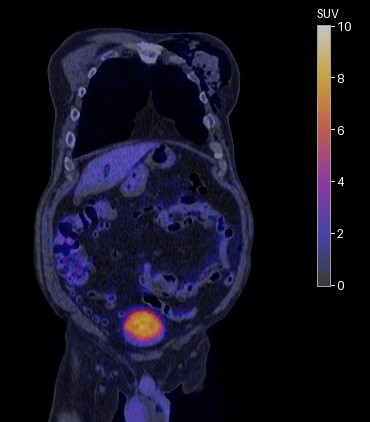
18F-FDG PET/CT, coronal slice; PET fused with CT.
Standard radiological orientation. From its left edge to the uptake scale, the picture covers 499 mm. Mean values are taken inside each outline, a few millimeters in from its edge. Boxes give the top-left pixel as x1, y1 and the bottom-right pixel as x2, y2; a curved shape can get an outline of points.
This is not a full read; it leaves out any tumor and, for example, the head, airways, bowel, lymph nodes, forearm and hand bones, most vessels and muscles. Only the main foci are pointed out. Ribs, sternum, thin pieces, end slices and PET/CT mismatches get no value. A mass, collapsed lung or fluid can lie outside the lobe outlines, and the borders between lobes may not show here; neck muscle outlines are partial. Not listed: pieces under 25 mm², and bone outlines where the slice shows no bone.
The plane lies in the front part of the trunk.
[{"structure": "urinary bladder", "location": "x1=124 y1=315 x2=162 y2=344", "uptake": "peak SUV 8.5 in this picture"}, {"structure": "gallbladder", "location": "x1=73 y1=197 x2=81 y2=205"}, {"structure": "liver", "location": "x1=74 y1=143 x2=158 y2=196", "uptake": "SUVmean 1.9"}, {"structure": "right middle lobe", "location": "x1=72 y1=107 x2=138 y2=157", "uptake": "SUVmean 0.2"}, {"structure": "left upper lobe", "location": "x1=150 y1=66 x2=207 y2=143", "uptake": "SUVmean 0.2"}, {"structure": "right upper lobe", "location": "x1=82 y1=58 x2=148 y2=108", "uptake": "SUVmean 0.3"}, {"structure": "stomach", "location": "x1=119 y1=163 x2=147 y2=196 and x1=145 y1=144 x2=174 y2=168", "uptake": "SUVmean 1.3"}, {"structure": "sternum", "location": "x1=138 y1=43 x2=159 y2=63"}, {"structure": "right ribs", "location": "x1=101 y1=51 x2=110 y2=59 and x1=87 y1=68 x2=95 y2=78 and x1=77 y1=88 x2=84 y2=97 and x1=70 y1=109 x2=78 y2=119 and x1=65 y1=131 x2=74 y2=145"}, {"structure": "left ribs", "location": "x1=188 y1=71 x2=199 y2=82 and x1=200 y1=92 x2=206 y2=102 and x1=204 y1=114 x2=213 y2=127"}]